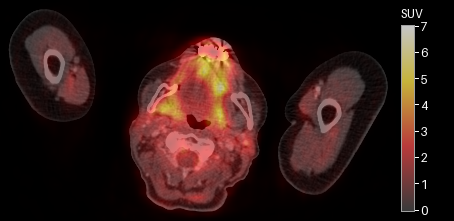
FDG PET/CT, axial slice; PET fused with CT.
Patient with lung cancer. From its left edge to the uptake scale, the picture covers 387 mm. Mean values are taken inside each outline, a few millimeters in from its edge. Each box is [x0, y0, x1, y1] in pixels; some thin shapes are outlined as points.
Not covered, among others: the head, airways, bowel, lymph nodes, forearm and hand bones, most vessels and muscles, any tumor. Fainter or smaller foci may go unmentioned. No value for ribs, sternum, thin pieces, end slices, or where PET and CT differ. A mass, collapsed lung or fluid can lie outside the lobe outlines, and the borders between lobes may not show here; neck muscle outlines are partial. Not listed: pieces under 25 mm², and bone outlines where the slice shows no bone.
Level of the upper cervical spine.
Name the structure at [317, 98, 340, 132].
Left humerus, mean SUV 0.7.
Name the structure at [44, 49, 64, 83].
Right humerus, mean SUV 0.6.
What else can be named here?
Cervical vertebra: [166, 131, 212, 159] and [183, 168, 188, 176]; mean SUV 1.9
Increased uptake at the level of the upper neck, over 4 cm in front of the spine covers [194, 51, 229, 126] (SUV up to 6.4 here). A focus of increased uptake lies at the level of the upper neck, right of the midline, in front of the spine, at [157, 93, 181, 118]; SUV up to 4.7 here.